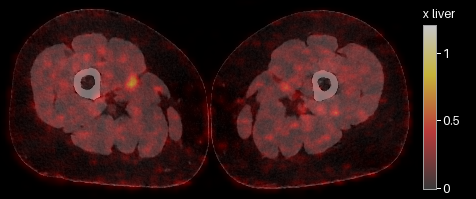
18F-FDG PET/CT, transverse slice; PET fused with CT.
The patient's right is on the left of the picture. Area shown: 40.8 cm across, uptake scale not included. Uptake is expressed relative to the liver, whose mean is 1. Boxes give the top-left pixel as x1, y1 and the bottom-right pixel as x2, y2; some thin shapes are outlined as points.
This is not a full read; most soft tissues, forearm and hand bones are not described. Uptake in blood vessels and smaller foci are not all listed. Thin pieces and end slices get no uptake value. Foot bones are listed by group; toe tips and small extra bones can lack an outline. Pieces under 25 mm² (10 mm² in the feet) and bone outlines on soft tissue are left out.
Thigh level.
Left femur x1=312 y1=69 x2=338 y2=100: mean uptake 0.1 times the liver's. Right femur, x1=73 y1=66 x2=100 y2=99, mean uptake 0.1 times the liver's.